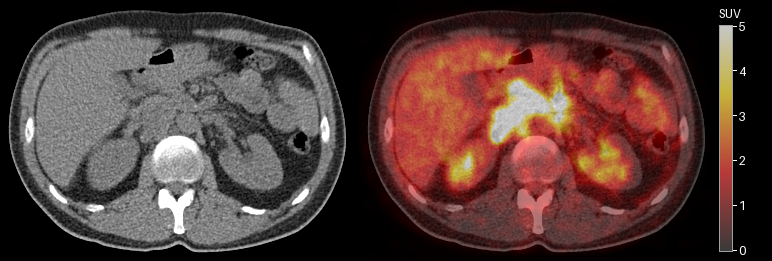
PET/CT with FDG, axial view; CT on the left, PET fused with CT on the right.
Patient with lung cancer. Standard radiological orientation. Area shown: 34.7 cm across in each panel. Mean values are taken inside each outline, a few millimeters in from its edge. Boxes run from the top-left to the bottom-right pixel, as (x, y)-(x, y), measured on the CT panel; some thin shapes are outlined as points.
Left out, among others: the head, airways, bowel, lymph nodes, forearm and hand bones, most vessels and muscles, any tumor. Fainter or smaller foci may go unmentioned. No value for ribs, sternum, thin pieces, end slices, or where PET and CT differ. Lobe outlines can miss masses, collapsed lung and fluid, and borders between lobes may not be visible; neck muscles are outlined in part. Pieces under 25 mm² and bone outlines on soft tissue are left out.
Abdominal level.
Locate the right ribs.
At (26, 117)-(33, 141) and (49, 185)-(65, 201) and (88, 205)-(102, 210).
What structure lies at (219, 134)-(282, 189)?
Left kidney, mean SUV 2.1.
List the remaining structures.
Gallbladder: (114, 74)-(125, 87)
Left psoas muscle: (205, 163)-(213, 187)
Vertebrae (parts of two levels): (154, 136)-(197, 160) and (158, 190)-(166, 204) and (189, 190)-(193, 198) and (160, 194)-(189, 233); mean SUV 1.2
Pancreas: (148, 60)-(219, 92); mean SUV 1.8
Aorta: (177, 113)-(199, 132)
IVC: (139, 94)-(168, 122)
Left paraspinal muscles: (185, 202)-(255, 241); mean SUV 0.6
Right kidney: (86, 139)-(139, 190); mean SUV 2.7
Right paraspinal muscles: (97, 203)-(172, 238); mean SUV 0.6
Liver: (36, 37)-(159, 187); mean SUV 2.0
Right psoas muscle: (139, 157)-(150, 189)
Stomach with its contents: (171, 43)-(208, 64); mean SUV 1.4
Left ribs: (320, 117)-(327, 139) and (293, 188)-(309, 204) and (243, 206)-(265, 213)
On PET there is increased uptake at (103, 155)-(112, 170), in or next to the right kidney (peak above the display maximum of SUV 5).
There is also increased uptake at (132, 80)-(208, 142) (peak above the display maximum of SUV 5).